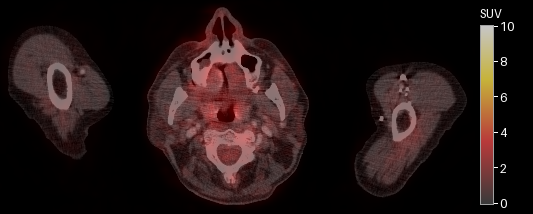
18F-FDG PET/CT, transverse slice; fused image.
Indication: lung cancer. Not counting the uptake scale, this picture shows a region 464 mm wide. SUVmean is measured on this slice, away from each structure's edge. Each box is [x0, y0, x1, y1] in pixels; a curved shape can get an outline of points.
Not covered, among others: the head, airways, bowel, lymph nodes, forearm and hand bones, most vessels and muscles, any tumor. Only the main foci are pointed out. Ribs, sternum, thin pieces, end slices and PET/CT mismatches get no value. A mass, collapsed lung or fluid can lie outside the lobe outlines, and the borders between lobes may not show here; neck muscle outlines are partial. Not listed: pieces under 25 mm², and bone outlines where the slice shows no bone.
Level of the upper cervical spine.
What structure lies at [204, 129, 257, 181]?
Cervical vertebra, mean SUV 1.7.
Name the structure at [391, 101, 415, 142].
Left humerus, mean SUV 0.8.
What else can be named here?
Right humerus: [47, 62, 72, 110]; mean SUV 0.6